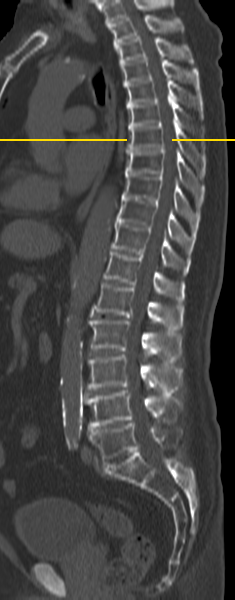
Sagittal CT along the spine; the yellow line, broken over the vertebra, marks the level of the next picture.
The line runs through the body of T7.
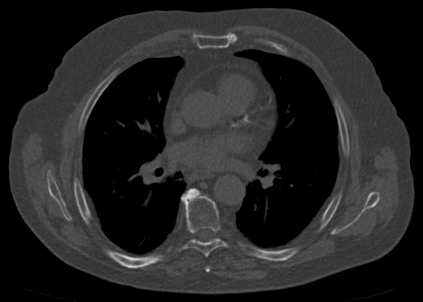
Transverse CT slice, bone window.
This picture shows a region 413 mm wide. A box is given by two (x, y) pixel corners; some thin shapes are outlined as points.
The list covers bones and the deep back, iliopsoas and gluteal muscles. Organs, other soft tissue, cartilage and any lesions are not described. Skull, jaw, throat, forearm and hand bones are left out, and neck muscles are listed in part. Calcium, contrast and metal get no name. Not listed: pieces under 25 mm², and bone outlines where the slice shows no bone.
Part of T6: (205, 266)-(210, 271). The T7 vertebra is at (185, 195)-(219, 232) and (175, 238)-(230, 255). Left rib 5: (335, 101)-(348, 155). The left rib 6 is at (319, 193)-(341, 231). The left rib 7 is at (251, 246)-(296, 260). The right rib 5 is at outline (114, 72) (116, 72) (113, 78) (94, 102) (85, 125) (78, 131) (81, 115) (89, 98) (101, 82). The right rib 6 is at (74, 179)-(90, 225). Right rib 7: (108, 252)-(163, 268). Sternum at (194, 34)-(231, 48). Left scapula: outline (371, 192) (379, 194) (377, 203) (362, 212) (350, 225) (336, 233) (332, 233) (334, 229) (345, 226) (358, 215). Right scapula: outline (49, 171) (70, 219) (63, 215) (58, 203) (48, 191) (47, 173). Left paraspinal muscles: (212, 252)-(250, 271). The right paraspinal muscles are at (168, 252)-(201, 272).